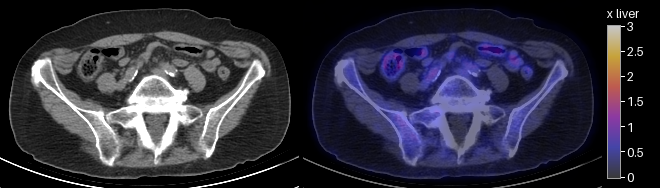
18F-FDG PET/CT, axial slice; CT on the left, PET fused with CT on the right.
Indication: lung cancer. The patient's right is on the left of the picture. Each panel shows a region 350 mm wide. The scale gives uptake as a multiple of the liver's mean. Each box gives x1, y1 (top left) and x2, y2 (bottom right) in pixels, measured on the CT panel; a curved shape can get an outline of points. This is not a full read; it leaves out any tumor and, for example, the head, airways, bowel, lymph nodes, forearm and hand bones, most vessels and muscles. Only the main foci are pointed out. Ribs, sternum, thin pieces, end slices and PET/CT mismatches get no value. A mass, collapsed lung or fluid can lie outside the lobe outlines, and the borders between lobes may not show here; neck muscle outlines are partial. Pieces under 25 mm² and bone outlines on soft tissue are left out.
Pelvis.
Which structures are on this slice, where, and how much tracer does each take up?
[{"structure": "left iliac artery", "location": "x1=161 y1=63 x2=177 y2=75"}, {"structure": "right iliac artery", "location": "x1=125 y1=65 x2=138 y2=77"}, {"structure": "left iliac vein", "location": "x1=153 y1=68 x2=167 y2=77"}, {"structure": "right iliac vein", "location": "x1=118 y1=75 x2=131 y2=88"}, {"structure": "left paraspinal muscles", "location": "x1=164 y1=139 x2=196 y2=164", "uptake": "about 0.3 x liver"}, {"structure": "right paraspinal muscles", "location": "x1=121 y1=145 x2=151 y2=166", "uptake": "about 0.3 x liver"}, {"structure": "right gluteus maximus", "location": "x1=80 y1=145 x2=94 y2=155"}, {"structure": "left gluteus medius", "location": "outline 254,85 256,90 248,108 233,129 223,134 221,125 225,118", "uptake": "about 0.2 x liver"}, {"structure": "right gluteus medius", "location": "outline 39,87 45,88 86,124 93,139 87,140 55,120 42,103", "uptake": "about 0.3 x liver"}, {"structure": "left psoas muscle", "location": "x1=184 y1=67 x2=204 y2=90", "uptake": "about 0.2 x liver"}, {"structure": "left iliacus muscle", "location": "x1=214 y1=86 x2=238 y2=105"}, {"structure": "right psoas muscle", "location": "x1=97 y1=73 x2=118 y2=92", "uptake": "about 0.2 x liver"}, {"structure": "right iliacus muscle", "location": "outline 63,87 83,100 94,103 97,107 88,108 75,103 65,94"}, {"structure": "left iliac bone", "location": "outline 257,60 264,74 223,117 214,148 206,156 199,142 207,114 239,89 253,62", "uptake": "about 0.5 x liver"}, {"structure": "right iliac bone", "location": "outline 46,58 50,61 59,88 74,104 87,111 102,113 117,141 118,154 111,165 100,158 96,137 88,123 41,82 36,83 33,80 32,67 37,61", "uptake": "about 0.6 x liver"}, {"structure": "sacrum", "location": "outline 170,100 181,100 182,105 197,108 201,115 189,123 177,124 171,142 156,157 156,162 154,152 140,143 139,134 134,127 125,127 106,118 110,112 136,102 158,103", "uptake": "about 0.5 x liver"}, {"structure": "vertebra", "location": "x1=130 y1=76 x2=177 y2=102", "uptake": "about 0.5 x liver"}]